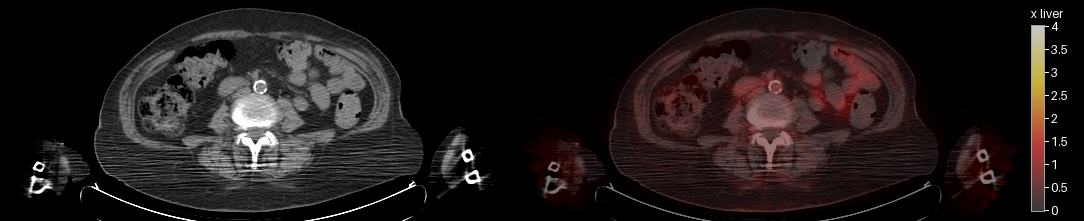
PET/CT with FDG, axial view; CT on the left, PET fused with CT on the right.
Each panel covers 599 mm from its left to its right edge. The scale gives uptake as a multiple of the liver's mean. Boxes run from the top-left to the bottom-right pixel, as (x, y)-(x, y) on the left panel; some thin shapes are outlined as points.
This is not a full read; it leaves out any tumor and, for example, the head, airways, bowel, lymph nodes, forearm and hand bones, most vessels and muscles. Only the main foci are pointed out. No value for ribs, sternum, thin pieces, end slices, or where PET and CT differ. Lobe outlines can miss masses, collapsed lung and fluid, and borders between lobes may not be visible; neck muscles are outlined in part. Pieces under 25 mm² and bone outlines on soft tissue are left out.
Abdominal level.
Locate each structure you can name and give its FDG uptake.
Structures:
- Aorta: (253, 80)-(267, 92)
- Inferior vena cava: (237, 88)-(250, 94)
- Left deep back muscles: (261, 141)-(309, 178); mean uptake 0.3 times the liver's
- Right deep back muscles: (200, 146)-(249, 178); mean uptake 0.3 times the liver's
- Left psoas: (279, 100)-(300, 130); mean uptake 0.3 times the liver's
- Right psoas: (211, 106)-(228, 132); mean uptake 0.4 times the liver's
- Vertebrae (parts of two levels): (232, 109)-(266, 126) and (249, 120)-(266, 124) and (266, 132)-(277, 144) and (236, 134)-(244, 143) and outline (264, 137) (267, 138) (268, 144) (260, 146) (256, 156) (256, 166) (253, 167) (251, 166) (253, 162) (251, 149) (242, 142) (242, 139) (247, 138) (255, 145)